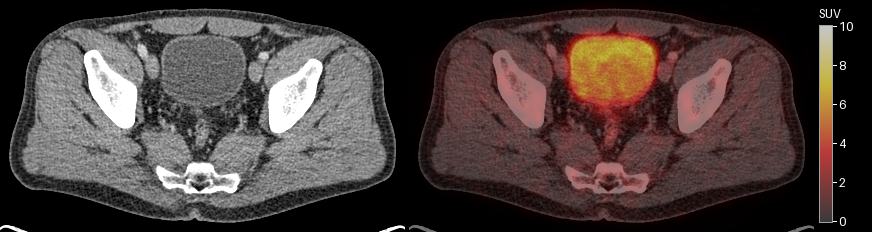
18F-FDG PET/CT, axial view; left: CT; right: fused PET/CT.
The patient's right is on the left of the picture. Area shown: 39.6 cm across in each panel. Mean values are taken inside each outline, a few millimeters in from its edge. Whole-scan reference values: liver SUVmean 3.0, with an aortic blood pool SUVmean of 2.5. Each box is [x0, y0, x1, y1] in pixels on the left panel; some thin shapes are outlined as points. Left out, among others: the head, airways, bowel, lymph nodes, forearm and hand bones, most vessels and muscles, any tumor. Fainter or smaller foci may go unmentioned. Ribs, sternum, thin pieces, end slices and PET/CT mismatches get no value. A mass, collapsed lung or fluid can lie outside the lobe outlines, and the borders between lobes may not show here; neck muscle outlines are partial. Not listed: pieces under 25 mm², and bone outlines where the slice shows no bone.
Pelvis.
[{"structure": "urinary bladder", "location": "[162, 36, 244, 105]", "uptake": "peak SUV 7.4 in this picture"}, {"structure": "left external iliac artery", "location": "[260, 51, 268, 61]"}, {"structure": "right external iliac artery", "location": "[137, 43, 146, 56]"}, {"structure": "left external iliac vein", "location": "[249, 60, 262, 82]", "uptake": "SUVmean about 1.4, below the liver"}, {"structure": "right external iliac vein", "location": "[146, 56, 157, 78]"}, {"structure": "left gluteus maximus", "location": "[238, 140, 382, 202]", "uptake": "SUVmean about 0.6"}, {"structure": "right gluteus maximus", "location": "[27, 125, 162, 201]", "uptake": "SUVmean about 0.6"}, {"structure": "left gluteus medius", "location": "[287, 60, 373, 150]", "uptake": "SUVmean about 0.8"}, {"structure": "right gluteus medius", "location": "[38, 59, 91, 142]", "uptake": "SUVmean about 0.8"}, {"structure": "left gluteus minimus", "location": "outline 337,57 343,65 336,98 313,124 301,129 300,123 323,90 327,65", "uptake": "SUVmean about 1.0"}, {"structure": "right gluteus minimus", "location": "outline 67,48 77,54 83,89 108,117 112,127 93,121 70,96 61,62", "uptake": "SUVmean about 1.0"}, {"structure": "left iliopsoas", "location": "[266, 37, 328, 81]", "uptake": "SUVmean about 0.8"}, {"structure": "right iliopsoas", "location": "[81, 33, 140, 81]", "uptake": "SUVmean about 0.9"}, {"structure": "left ilium", "location": "[269, 59, 322, 132]", "uptake": "SUVmean about 1.4"}, {"structure": "right ilium", "location": "[84, 50, 136, 127]", "uptake": "SUVmean about 1.6"}, {"structure": "sacrum", "location": "[157, 163, 239, 193]", "uptake": "SUVmean about 1.5"}]